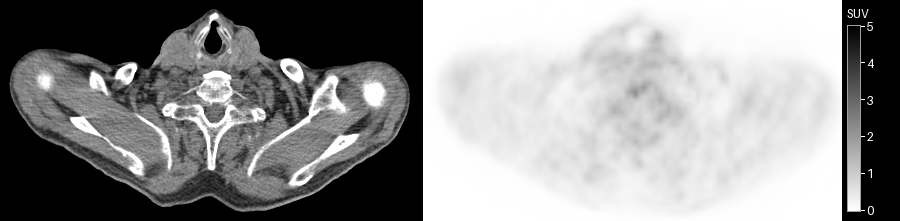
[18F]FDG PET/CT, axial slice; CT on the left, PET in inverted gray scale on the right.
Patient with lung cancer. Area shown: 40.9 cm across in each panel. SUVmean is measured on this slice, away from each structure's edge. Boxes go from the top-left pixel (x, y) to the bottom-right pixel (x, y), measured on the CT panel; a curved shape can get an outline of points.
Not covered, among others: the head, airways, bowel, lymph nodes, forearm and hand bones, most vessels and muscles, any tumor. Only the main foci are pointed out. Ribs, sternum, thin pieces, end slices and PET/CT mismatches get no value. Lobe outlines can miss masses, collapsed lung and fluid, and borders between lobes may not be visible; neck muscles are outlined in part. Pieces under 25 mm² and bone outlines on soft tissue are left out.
The slice passes through the thoracic inlet.
[{"structure": "left thyroid lobe", "location": "(229, 47) to (239, 64)"}, {"structure": "right thyroid lobe", "location": "(190, 49) to (198, 65)"}, {"structure": "left deep back muscles", "location": "(219, 129) to (242, 164)", "uptake": "SUVmean about 0.7"}, {"structure": "right deep back muscles", "location": "(182, 125) to (204, 162)", "uptake": "SUVmean about 0.7"}, {"structure": "left clavicle", "location": "(280, 59) to (302, 83)", "uptake": "SUVmean about 0.5"}, {"structure": "right clavicle", "location": "(115, 63) to (136, 83)", "uptake": "SUVmean about 0.7"}, {"structure": "left humerus", "location": "(358, 79) to (386, 111)", "uptake": "SUVmean about 0.5"}, {"structure": "right humerus", "location": "(34, 67) to (58, 95)", "uptake": "SUVmean about 0.7"}, {"structure": "left scapula", "location": "outline (330, 75) (337, 77) (335, 94) (348, 101) (355, 114) (321, 110) (308, 123) (267, 147) (249, 176) (249, 167) (261, 147) (309, 115) (316, 89) and outline (354, 134) (359, 134) (354, 142) (321, 160) (306, 181) (289, 184) (292, 175) (319, 157) (337, 136)", "uptake": "SUVmean about 0.7"}, {"structure": "right scapula", "location": "outline (73, 117) (84, 117) (102, 136) (136, 155) (142, 161) (142, 173) (134, 172) (130, 168) (130, 159) (104, 138) (77, 127) (70, 119) and (72, 71) to (109, 96) and outline (145, 119) (157, 124) (159, 130) (169, 133) (169, 153) (173, 154) (169, 168) (165, 168) (168, 156) (159, 149) (159, 145) (163, 144) (161, 135) (156, 131) (151, 131) (146, 126)", "uptake": "SUVmean about 0.5"}, {"structure": "vertebrae (parts of three levels)", "location": "(209, 71) to (228, 76) and (186, 74) to (243, 102) and outline (188, 105) (201, 106) (209, 123) (218, 123) (225, 116) (228, 105) (252, 111) (256, 120) (240, 122) (223, 131) (216, 145) (215, 167) (208, 168) (208, 141) (202, 129) (195, 120) (171, 116) (176, 106)", "uptake": "SUVmean about 1.3"}, {"structure": "right rib", "location": "(163, 105) to (174, 114)"}, {"structure": "left rib", "location": "(255, 109) to (265, 118)"}]